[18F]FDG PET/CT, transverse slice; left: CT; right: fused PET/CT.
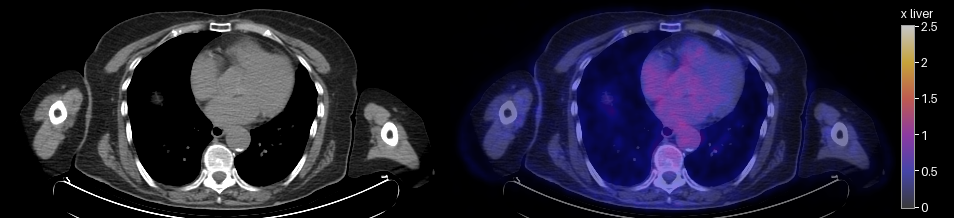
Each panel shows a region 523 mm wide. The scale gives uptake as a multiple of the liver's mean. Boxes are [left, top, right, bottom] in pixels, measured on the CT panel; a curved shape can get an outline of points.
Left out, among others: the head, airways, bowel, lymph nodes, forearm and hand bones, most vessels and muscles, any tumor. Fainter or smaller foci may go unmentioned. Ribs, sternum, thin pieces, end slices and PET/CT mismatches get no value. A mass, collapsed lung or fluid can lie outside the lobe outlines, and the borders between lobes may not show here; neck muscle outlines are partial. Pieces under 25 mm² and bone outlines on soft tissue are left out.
Thoracic level.
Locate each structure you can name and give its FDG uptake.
[{"structure": "left lower lobe", "location": "[234, 105, 316, 186]", "uptake": "mean uptake 0.3 times the liver's"}, {"structure": "right lower lobe", "location": "[128, 89, 211, 184]", "uptake": "mean uptake 0.3 times the liver's"}, {"structure": "right middle lobe", "location": "[128, 32, 219, 100]", "uptake": "mean uptake 0.2 times the liver's"}, {"structure": "left upper lobe", "location": "[280, 66, 316, 115]", "uptake": "mean uptake 0.2 times the liver's"}, {"structure": "myocardium", "location": "outline 268,56 278,56 289,63 293,83 281,110 273,116 262,118 257,114 270,109 282,93 285,84 284,69 280,64 270,62 250,79 241,74 255,62"}, {"structure": "left atrium", "location": "[206, 95, 256, 125]", "uptake": "mean uptake 0.8 times the liver's"}, {"structure": "right atrium", "location": "[189, 53, 217, 99]", "uptake": "mean uptake 0.8 times the liver's"}, {"structure": "left ventricle", "location": "[235, 63, 284, 113]", "uptake": "mean uptake 0.7 times the liver's"}, {"structure": "right ventricle", "location": "[216, 41, 269, 71]", "uptake": "mean uptake 0.7 times the liver's"}, {"structure": "aorta", "location": "[225, 126, 250, 151]", "uptake": "mean uptake 0.8 times the liver's"}, {"structure": "left deep back muscles", "location": "[224, 189, 257, 200]", "uptake": "mean uptake 0.3 times the liver's"}, {"structure": "right deep back muscles", "location": "[187, 188, 214, 201]", "uptake": "mean uptake 0.4 times the liver's"}, {"structure": "left humerus", "location": "[381, 122, 397, 144]", "uptake": "mean uptake 0.2 times the liver's"}, {"structure": "right humerus", "location": "[49, 100, 66, 123]", "uptake": "mean uptake 0.2 times the liver's"}, {"structure": "sternum", "location": "[210, 23, 231, 31]"}, {"structure": "vertebrae (parts of two levels)", "location": "outline 212,146 224,147 233,155 229,168 229,175 233,182 223,183 227,177 224,170 229,166 229,160 219,150 212,150 208,154 206,161 206,152 and [205, 170, 214, 183] and [204, 183, 233, 192]"}, {"structure": "right ribs", "location": "[159, 31, 175, 44] and [130, 55, 142, 69] and [122, 76, 130, 90] and [121, 99, 126, 116] and [127, 124, 131, 143] and [137, 162, 156, 187] and [182, 170, 205, 190]"}, {"structure": "left ribs", "location": "[264, 31, 281, 42] and [299, 57, 310, 71] and [316, 83, 322, 94] and [317, 104, 323, 117] and [310, 122, 315, 137] and [284, 156, 304, 184] and [232, 168, 258, 191]"}]